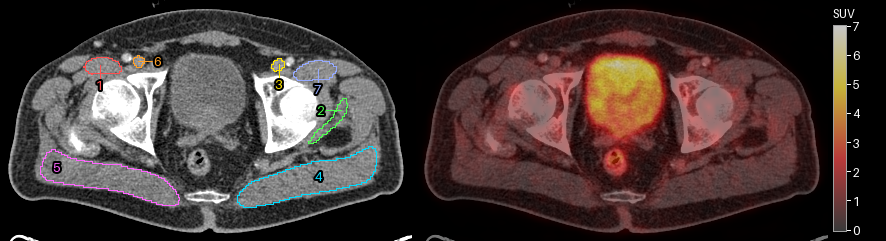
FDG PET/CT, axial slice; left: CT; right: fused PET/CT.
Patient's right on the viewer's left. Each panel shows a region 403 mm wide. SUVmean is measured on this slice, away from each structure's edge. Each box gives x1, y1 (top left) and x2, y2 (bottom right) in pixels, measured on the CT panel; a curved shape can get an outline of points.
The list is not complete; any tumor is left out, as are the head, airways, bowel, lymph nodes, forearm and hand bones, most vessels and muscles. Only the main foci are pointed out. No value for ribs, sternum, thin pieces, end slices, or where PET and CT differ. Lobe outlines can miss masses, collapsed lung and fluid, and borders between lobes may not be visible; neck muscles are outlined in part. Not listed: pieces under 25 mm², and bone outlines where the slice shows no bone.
Pelvis.
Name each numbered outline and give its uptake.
1: right iliopsoas, SUVmean 0.7
2: left gluteus minimus
3: left external iliac or femoral vein
4: left gluteus maximus, SUVmean 0.6
5: right gluteus maximus, SUVmean 0.6
6: right femoral vein
7: left iliopsoas, SUVmean 0.8
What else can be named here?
Urinary bladder: x1=171 y1=54 x2=245 y2=129; peak SUV 6.6 in this picture
Left external iliac or femoral artery: x1=285 y1=57 x2=293 y2=65
Right femoral artery: x1=122 y1=54 x2=132 y2=62
Left gluteus medius: x1=322 y1=115 x2=366 y2=156; SUVmean 0.7
Right gluteus medius: x1=48 y1=120 x2=75 y2=148; SUVmean 0.9
Left hip bone around the acetabulum: x1=254 y1=75 x2=315 y2=151; SUVmean 1.4
Right ilium, acetabulum and superior pubic ramus: x1=111 y1=71 x2=167 y2=154; SUVmean 1.4
Coccyx or lowest sacrum: x1=190 y1=191 x2=224 y2=202
Left femur: x1=279 y1=86 x2=319 y2=123; SUVmean 0.7
Right femur: x1=88 y1=79 x2=139 y2=126 and x1=68 y1=128 x2=91 y2=150; SUVmean 0.9
On PET there is increased uptake at x1=176 y1=98 x2=186 y2=108 and x1=178 y1=58 x2=239 y2=95, in or next to the urinary bladder (brightest of these: peak SUV 6.6 in this picture).